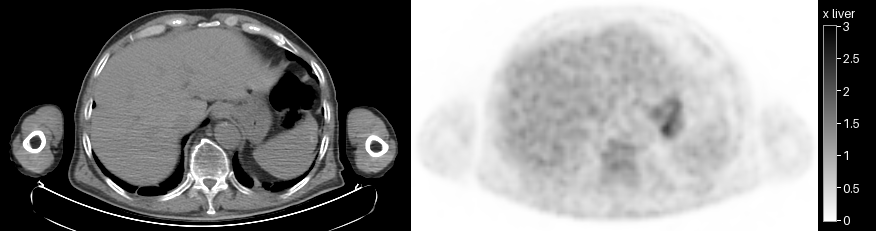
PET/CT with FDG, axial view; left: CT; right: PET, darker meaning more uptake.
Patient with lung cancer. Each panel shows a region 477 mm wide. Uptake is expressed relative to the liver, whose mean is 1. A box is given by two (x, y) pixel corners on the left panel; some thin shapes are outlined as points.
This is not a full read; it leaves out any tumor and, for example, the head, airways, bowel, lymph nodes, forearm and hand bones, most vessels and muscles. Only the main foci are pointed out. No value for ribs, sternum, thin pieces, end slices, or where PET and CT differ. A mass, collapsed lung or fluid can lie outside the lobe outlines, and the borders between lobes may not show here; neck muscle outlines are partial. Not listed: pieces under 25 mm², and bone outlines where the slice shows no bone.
Lower chest and upper abdomen.
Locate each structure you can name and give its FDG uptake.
On this slice:
Liver: (92, 29)-(250, 183); here 1.0 times the whole liver's mean
Left lower lobe: (233, 154)-(253, 187) and outline (307, 172) (296, 183) (279, 190) (267, 189) (262, 185) (262, 182) (296, 180)
Right lower lobe: outline (181, 159) (182, 176) (165, 193) (148, 196) (139, 194) (136, 190) (130, 192) (112, 179) (114, 176) (137, 188) (157, 186) (174, 174) and (96, 158)-(109, 175)
Left upper lobe: (288, 52)-(310, 71)
Spleen: (253, 117)-(316, 178); mean uptake 0.8 times the liver's
Stomach: (233, 85)-(270, 142); mean uptake 1.6 times the liver's
Aorta: (215, 122)-(239, 148); mean uptake 0.7 times the liver's
Inferior vena cava: (181, 112)-(194, 123)
Left deep back muscles: (215, 194)-(265, 210); mean uptake 0.4 times the liver's
Right deep back muscles: (167, 194)-(205, 209); mean uptake 0.5 times the liver's
Left humerus: (363, 134)-(387, 158); mean uptake 0.2 times the liver's
Right humerus: (23, 130)-(45, 152); mean uptake 0.2 times the liver's
Vertebrae (parts of two levels): (187, 139)-(228, 196) and (206, 192)-(215, 213)
Right ribs: (95, 55)-(107, 75) and (85, 101)-(91, 117) and (83, 135)-(90, 155) and outline (188, 173) (194, 180) (187, 188) (171, 198) (160, 199) (182, 185) (187, 179) and (104, 177)-(128, 198)
Left ribs: (279, 37)-(296, 53) and (312, 62)-(323, 82) and (324, 103)-(329, 120) and (320, 137)-(327, 157) and (228, 172)-(251, 193) and (284, 175)-(310, 196)